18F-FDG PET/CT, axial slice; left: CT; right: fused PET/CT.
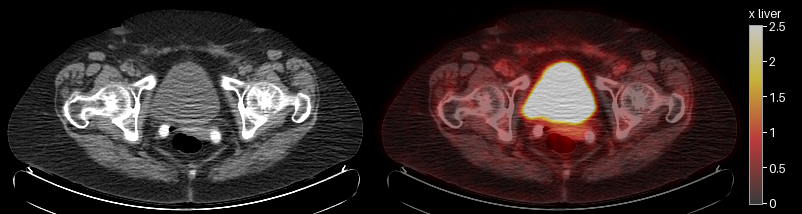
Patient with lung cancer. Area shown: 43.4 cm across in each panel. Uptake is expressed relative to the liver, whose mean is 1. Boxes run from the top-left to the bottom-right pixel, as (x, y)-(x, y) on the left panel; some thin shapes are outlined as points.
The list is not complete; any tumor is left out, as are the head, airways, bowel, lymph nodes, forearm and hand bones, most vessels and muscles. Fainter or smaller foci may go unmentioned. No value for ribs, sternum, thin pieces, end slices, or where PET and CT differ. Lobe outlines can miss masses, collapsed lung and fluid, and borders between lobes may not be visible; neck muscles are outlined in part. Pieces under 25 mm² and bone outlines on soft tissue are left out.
Pelvic level.
Outlined structures:
Urinary bladder: (151, 62)-(219, 117); peak over 2.5 x liver, where the scale ends
Left femoral artery: (246, 65)-(252, 71)
Right femoral artery: (120, 65)-(127, 70)
Left femoral vein: (238, 66)-(246, 75)
Right femoral vein: (127, 67)-(135, 75)
Left gluteus maximus: outline (302, 126) (307, 127) (306, 133) (270, 165) (225, 180) (212, 178) (211, 172) (214, 168) (244, 148); mean uptake 0.3 times the liver's
Right gluteus maximus: (73, 134)-(172, 181); mean uptake 0.3 times the liver's
Left iliopsoas: (254, 63)-(277, 80); mean uptake 0.3 times the liver's
Right iliopsoas: (97, 66)-(121, 81); mean uptake 0.4 times the liver's
Left acetabulum, superior pubic ramus and ischium: outline (223, 77) (247, 84) (249, 87) (242, 97) (244, 105) (266, 116) (266, 121) (248, 138) (242, 135) (238, 96) (233, 90) (223, 87); mean uptake 0.4 times the liver's
Right acetabulum, superior pubic ramus and ischium: outline (149, 76) (155, 83) (151, 88) (144, 89) (138, 98) (137, 138) (134, 141) (126, 139) (123, 131) (112, 120) (134, 105) (134, 97) (127, 86); mean uptake 0.5 times the liver's
Coccyx or lowest sacrum: (190, 171)-(194, 175)
Left femur: (247, 82)-(310, 122); mean uptake 0.2 times the liver's
Right femur: (64, 84)-(130, 127); mean uptake 0.3 times the liver's